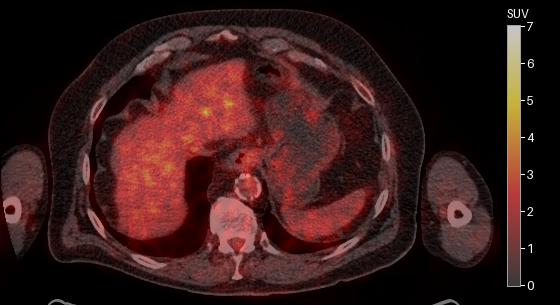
[18F]FDG PET/CT, axial view; fused image.
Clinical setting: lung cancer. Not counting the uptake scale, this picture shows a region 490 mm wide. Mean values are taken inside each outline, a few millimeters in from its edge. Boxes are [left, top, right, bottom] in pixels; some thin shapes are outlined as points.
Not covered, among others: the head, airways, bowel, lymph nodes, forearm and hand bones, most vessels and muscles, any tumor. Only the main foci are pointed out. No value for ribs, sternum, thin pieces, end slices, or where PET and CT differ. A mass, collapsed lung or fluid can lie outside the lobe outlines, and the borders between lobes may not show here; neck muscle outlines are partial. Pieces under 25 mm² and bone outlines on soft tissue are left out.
Lower chest and upper abdomen.
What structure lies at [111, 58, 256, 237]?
Liver, SUVmean 2.4.
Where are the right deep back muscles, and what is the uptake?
At [177, 258, 231, 280]; SUVmean 0.9.
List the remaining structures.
Left humerus: [447, 201, 470, 226]; SUVmean 0.8
Spleen: [281, 189, 365, 235]; SUVmean 1.8, below the liver
Right middle lobe: outline 138,76 153,78 148,97 132,97 119,111 97,122 106,104 121,87
Left lower lobe: outline 266,212 270,212 277,223 297,240 330,245 303,252 281,248 264,228 and [263, 184, 267, 192]
Right humerus: [3, 196, 21, 223]; SUVmean 1.1
Left ribs: [354, 81, 374, 105] and [381, 135, 388, 162] and [374, 190, 387, 217] and [260, 234, 278, 253] and [321, 238, 357, 259]
Left deep back muscles: [243, 257, 303, 280]; SUVmean 0.7
Inferior vena cava: [186, 141, 211, 155]
Vertebrae (parts of two levels): [211, 198, 256, 251] and [232, 255, 242, 279]
Aorta: [234, 173, 260, 199]; SUVmean 1.9, below the liver
Stomach: [263, 92, 339, 205] and [254, 63, 280, 82]; SUVmean 1.0, below the liver
Right lower lobe: outline 195,158 207,158 213,164 205,190 207,226 196,249 176,257 143,254 121,243 101,222 92,206 92,192 106,223 127,238 154,240 176,232 188,219 186,167 and [94, 123, 100, 143] and [91, 149, 96, 172]; SUVmean 0.7, well below the liver
Right ribs: [91, 98, 105, 123] and [83, 155, 90, 183] and [87, 210, 105, 237] and [132, 255, 165, 268]